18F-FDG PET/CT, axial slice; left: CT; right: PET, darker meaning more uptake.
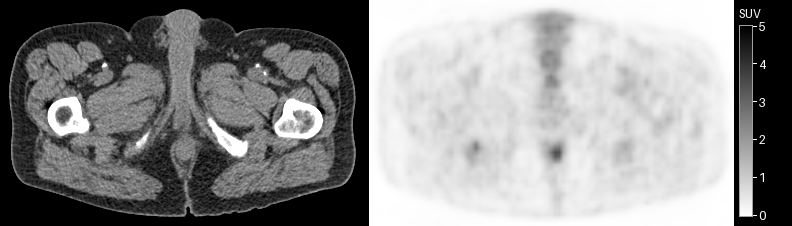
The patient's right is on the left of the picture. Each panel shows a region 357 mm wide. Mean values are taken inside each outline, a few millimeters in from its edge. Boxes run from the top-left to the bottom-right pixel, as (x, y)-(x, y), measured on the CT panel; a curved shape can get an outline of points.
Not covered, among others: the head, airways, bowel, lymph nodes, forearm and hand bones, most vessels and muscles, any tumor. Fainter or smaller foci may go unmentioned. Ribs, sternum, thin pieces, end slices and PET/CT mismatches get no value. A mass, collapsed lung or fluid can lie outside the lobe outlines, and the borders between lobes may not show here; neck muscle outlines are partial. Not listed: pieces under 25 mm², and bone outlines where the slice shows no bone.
Pelvis.
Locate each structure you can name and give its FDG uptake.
Left gluteus maximus, (216, 146)-(329, 197), SUVmean about 0.6. Right gluteus maximus, (37, 146)-(158, 197), SUVmean about 0.6. Left inferior pubic (ischiopubic) ramus and ischium outline (208, 117) (231, 137) (242, 143) (246, 141) (244, 154) (231, 154) (218, 142) (208, 125): SUVmean about 0.7. Right inferior pubic (ischiopubic) ramus and ischium: (136, 134)-(147, 146). The left femur is at (275, 98)-(322, 138), SUVmean about 0.8. Right femur (47, 97)-(88, 135): SUVmean about 0.7.